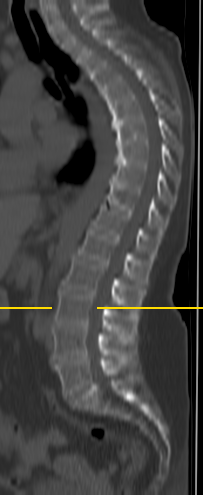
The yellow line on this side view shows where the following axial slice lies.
The slice is at L3.
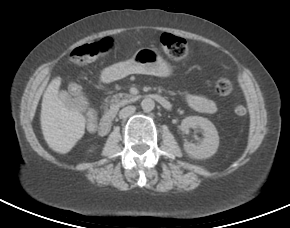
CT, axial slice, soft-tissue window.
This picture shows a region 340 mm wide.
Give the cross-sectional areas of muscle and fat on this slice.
Visceral fat: 161 cm²
Subcutaneous fat: 176 cm², mean density -111 HU
Skeletal muscle: 105 cm², mean density -8 HU